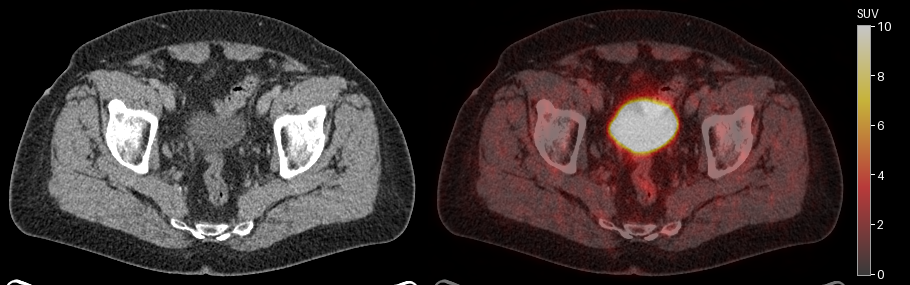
18F-FDG PET/CT, axial view; CT on the left, PET fused with CT on the right.
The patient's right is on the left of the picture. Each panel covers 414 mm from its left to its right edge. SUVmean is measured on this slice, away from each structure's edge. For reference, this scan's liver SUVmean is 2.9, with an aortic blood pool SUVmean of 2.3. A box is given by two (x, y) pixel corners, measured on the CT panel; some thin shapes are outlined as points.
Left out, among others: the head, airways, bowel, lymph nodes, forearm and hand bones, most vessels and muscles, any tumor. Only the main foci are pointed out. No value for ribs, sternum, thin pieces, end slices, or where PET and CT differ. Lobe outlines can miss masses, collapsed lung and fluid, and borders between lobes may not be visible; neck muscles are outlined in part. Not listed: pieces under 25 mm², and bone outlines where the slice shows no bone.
Pelvic level.
Outlined structures:
Bladder: (189, 113)-(244, 146); peak above the display maximum of SUV 10
Left external iliac or femoral artery: (271, 85)-(281, 96)
Right external iliac or femoral artery: (150, 79)-(159, 87)
Left external iliac or femoral vein: (257, 93)-(272, 113)
Right external iliac or femoral vein: (159, 85)-(175, 109); mean SUV 1.4, below the liver
Left gluteus maximus: (248, 177)-(375, 247); mean SUV 0.9
Right gluteus maximus: (51, 162)-(175, 246); mean SUV 1.0
Left gluteus medius: (304, 110)-(375, 189); mean SUV 1.1
Right gluteus medius: (54, 105)-(98, 173); mean SUV 1.1
Left gluteus minimus: outline (339, 106) (347, 108) (343, 144) (326, 165) (311, 172) (330, 141); mean SUV 1.1
Right gluteus minimus: outline (88, 102) (92, 103) (99, 132) (115, 162) (100, 155) (86, 132) (82, 114) (83, 106); mean SUV 1.1
Left iliopsoas muscle: (273, 79)-(338, 110); mean SUV 1.1
Right iliopsoas muscle: (97, 73)-(158, 110); mean SUV 1.0
Left iliac bone and acetabulum: (274, 105)-(324, 178); mean SUV 1.2
Right iliac bone and acetabulum: (105, 99)-(158, 173); mean SUV 1.1
Sacrum: (171, 219)-(252, 239); mean SUV 1.2
On PET there is increased uptake at (179, 96)-(250, 155), in or next to the bladder (peak above the display maximum of SUV 10).